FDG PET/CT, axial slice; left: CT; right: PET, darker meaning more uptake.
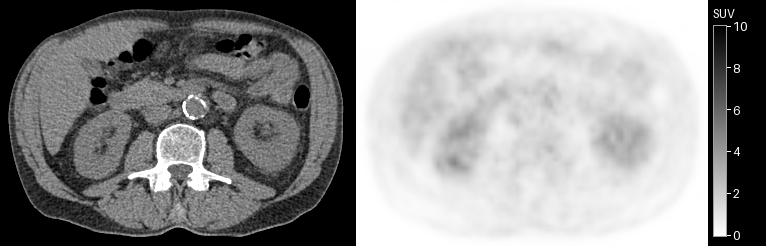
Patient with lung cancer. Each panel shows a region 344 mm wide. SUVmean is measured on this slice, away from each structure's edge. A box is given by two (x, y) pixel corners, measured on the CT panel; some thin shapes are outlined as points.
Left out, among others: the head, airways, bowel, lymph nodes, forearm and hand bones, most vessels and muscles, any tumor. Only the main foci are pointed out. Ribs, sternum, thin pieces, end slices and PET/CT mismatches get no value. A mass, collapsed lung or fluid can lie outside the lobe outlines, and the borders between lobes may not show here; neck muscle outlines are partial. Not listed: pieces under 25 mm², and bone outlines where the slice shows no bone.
The slice passes through the abdomen.
The gallbladder is at (82, 59)-(100, 75), mean SUV 1.4. Left kidney (235, 106)-(298, 168): mean SUV 2.6. The right kidney is at (73, 110)-(131, 178), mean SUV 2.8. The liver is at (39, 27)-(141, 154), mean SUV 1.9. Pancreas, (132, 79)-(169, 103), mean SUV 2.2. Aorta (182, 96)-(208, 117): mean SUV 2.0. The IVC is at (144, 104)-(171, 123), mean SUV 1.8. Left paraspinal muscles, (187, 184)-(254, 225), mean SUV 0.7. The right paraspinal muscles are at (102, 183)-(172, 226), mean SUV 0.8. The left psoas muscle is at (207, 130)-(232, 171), mean SUV 1.0. Right psoas muscle (126, 132)-(152, 168): mean SUV 1.1. Vertebrae (parts of two levels) outline (176, 124) (186, 124) (203, 133) (205, 145) (201, 166) (231, 182) (212, 178) (208, 181) (208, 188) (199, 189) (198, 181) (189, 175) (193, 167) (181, 162) (166, 167) (169, 177) (161, 179) (160, 189) (152, 189) (150, 179) (143, 175) (129, 177) (132, 173) (155, 168) (159, 135) (162, 130) and (162, 179)-(169, 189) and (189, 181)-(197, 188): mean SUV 1.6.
On PET there is increased uptake at (94, 158)-(101, 165), in or next to the right kidney (SUV up to 4.7 here).